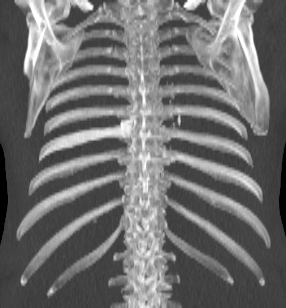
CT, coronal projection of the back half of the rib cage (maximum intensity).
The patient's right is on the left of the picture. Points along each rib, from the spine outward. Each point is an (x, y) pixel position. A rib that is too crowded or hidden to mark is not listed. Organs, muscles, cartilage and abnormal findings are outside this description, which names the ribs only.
Right 1st rib: (110, 10)
Right 2nd rib: (111, 20)
Right 3rd rib: (112, 35) (91, 35)
Right 4th rib: (113, 53) (92, 52)
Right 5th rib: (114, 69) (93, 69) (72, 75)
Right 6th rib: (115, 90) (94, 90) (73, 93)
Right 7th rib: (115, 110) (94, 112) (74, 116)
Right 8th rib: (115, 131) (95, 133) (74, 140)
Right 9th rib: (115, 154) (95, 159) (74, 165)
Right 10th rib: (115, 175) (95, 183) (74, 192)
Right 11th rib: (115, 203) (94, 213) (73, 226)
Right 12th rib: (115, 234) (94, 255) (74, 268)
Left 1st rib: (190, 21)
Left 3rd rib: (170, 34)
Left 4th rib: (171, 50) (191, 51)
Left 5th rib: (172, 69) (193, 69) (213, 78)
Left 6th rib: (173, 89) (194, 89) (215, 94)
Left 7th rib: (173, 110) (194, 111) (215, 116)
Left 8th rib: (174, 133) (195, 138) (216, 142)
Left 9th rib: (174, 156) (195, 162) (215, 170)
Left 10th rib: (174, 179) (195, 188) (215, 199)
Left 11th rib: (174, 204) (194, 216) (215, 232)
Left 12th rib: (173, 237) (195, 253) (216, 266)